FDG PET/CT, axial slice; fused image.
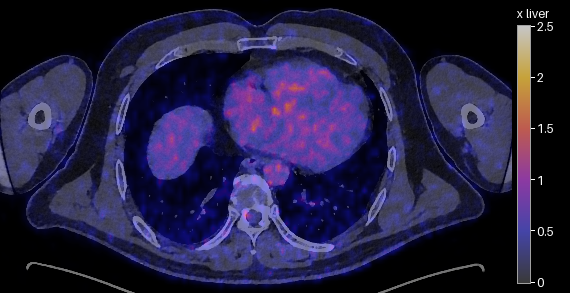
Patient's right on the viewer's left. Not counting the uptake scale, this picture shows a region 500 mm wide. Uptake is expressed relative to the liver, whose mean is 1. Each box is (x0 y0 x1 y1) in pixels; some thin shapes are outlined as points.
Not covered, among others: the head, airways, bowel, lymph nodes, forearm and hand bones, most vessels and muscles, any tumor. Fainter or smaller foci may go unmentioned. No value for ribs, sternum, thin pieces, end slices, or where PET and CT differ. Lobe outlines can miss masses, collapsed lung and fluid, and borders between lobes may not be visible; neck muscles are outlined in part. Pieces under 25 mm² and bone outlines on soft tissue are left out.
Lower chest and upper abdomen.
| Structure | Location | Uptake |
|---|---|---|
| liver | (147 107 212 179) | - |
| left lower lobe | (276 161 381 241) | - |
| right lower lobe | (124 121 241 244) | - |
| right middle lobe | (124 53 248 130) | - |
| left upper lobe | outline 368,79 380,94 383,102 381,110 386,116 387,158 383,170 376,169 364,160 350,160 370,140 375,130 376,111 381,109 371,95 | - |
| myocardium | outline 338,85 356,86 365,92 370,102 370,119 364,138 345,161 327,170 315,170 304,164 303,159 315,162 330,159 351,141 360,124 360,100 353,93 340,93 313,113 303,116 284,114 321,89 | mean uptake 0.6 times the liver's |
| left atrium | (260 131 302 159) | mean uptake 0.7 times the liver's |
| right atrium | (224 82 271 144) | mean uptake 0.8 times the liver's |
| left ventricle | (280 94 360 161) | mean uptake 0.8 times the liver's |
| right ventricle | (260 60 340 113) | mean uptake 0.8 times the liver's |
| aorta | (264 161 289 186) | mean uptake 0.8 times the liver's |
| left deep back muscles | (258 232 299 261) | mean uptake 0.4 times the liver's |
| right deep back muscles | (212 232 250 259) | mean uptake 0.3 times the liver's |
| left humerus | (462 102 484 129) | mean uptake 0.1 times the liver's |
| right humerus | (27 102 51 129) | mean uptake 0.1 times the liver's |
| sternum | (237 36 278 50) | - |
| vertebrae (parts of two levels) | (235 176 271 226) and (241 227 266 244) | - |
| right ribs | (157 48 181 67) and (115 94 130 133) and (115 159 125 199) and outline 230,207 235,210 237,218 226,236 213,247 198,250 223,229 229,218 and (132 216 159 247) | - |
| left ribs | (335 48 356 64) and (380 88 391 119) and (388 146 394 170) and (366 188 385 224) and outline 274,206 277,207 279,218 296,236 311,243 328,243 333,248 315,251 291,244 270,217 | - |